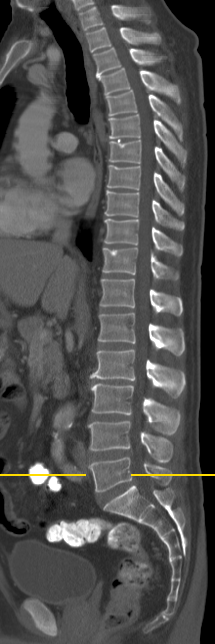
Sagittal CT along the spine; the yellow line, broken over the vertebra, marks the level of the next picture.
The line runs through the body of L5.
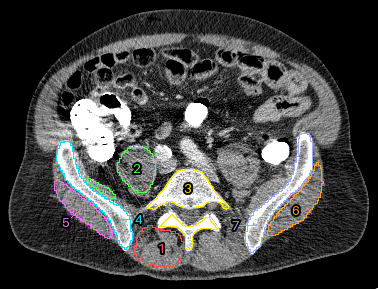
Transverse CT slice, soft-tissue window.
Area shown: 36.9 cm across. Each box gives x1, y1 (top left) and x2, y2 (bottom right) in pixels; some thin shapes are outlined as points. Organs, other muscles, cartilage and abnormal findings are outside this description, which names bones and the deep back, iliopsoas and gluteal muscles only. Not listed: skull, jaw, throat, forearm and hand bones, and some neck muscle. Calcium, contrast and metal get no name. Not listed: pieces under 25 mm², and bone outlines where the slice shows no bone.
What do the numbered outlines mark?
1: right deep back muscles
2: right psoas and iliacus
3: L5 vertebra
4: right ilium
5: right gluteus medius
6: left gluteus medius
7: left ilium
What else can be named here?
Left deep back muscles: x1=194 y1=231 x2=243 y2=267
Left psoas: x1=217 y1=147 x2=258 y2=190
Left iliacus: outline 291,153 295,155 287,183 260,203 253,204 256,191 284,170